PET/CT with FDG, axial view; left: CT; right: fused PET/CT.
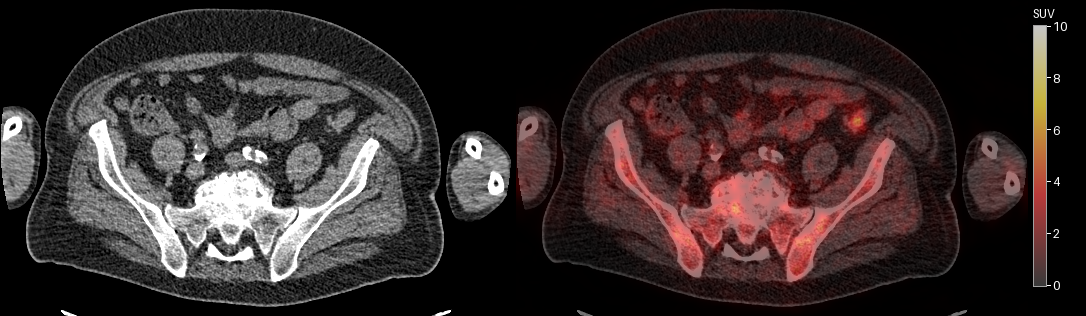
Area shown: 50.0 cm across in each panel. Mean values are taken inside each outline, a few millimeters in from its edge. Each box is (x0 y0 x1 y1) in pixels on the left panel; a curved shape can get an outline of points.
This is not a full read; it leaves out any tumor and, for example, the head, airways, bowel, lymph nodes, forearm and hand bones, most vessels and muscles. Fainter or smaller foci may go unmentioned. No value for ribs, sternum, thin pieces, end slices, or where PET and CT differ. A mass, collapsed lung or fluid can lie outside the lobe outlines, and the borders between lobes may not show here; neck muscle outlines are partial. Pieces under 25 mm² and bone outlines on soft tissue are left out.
Pelvic level.
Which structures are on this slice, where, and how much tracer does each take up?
The left iliac artery is at (243 147 268 164). Right iliac artery at (192 142 208 160). Left iliac vein: outline 234,151 242,154 252,167 259,168 265,175 257,175 250,166 232,166 229,164 226,161 226,156. Right iliac vein, (186 162 203 178), SUVmean 1.7. Left deep back muscles (235 261 263 281): SUVmean 1.0. Right deep back muscles (191 255 222 280): SUVmean 0.8. Left gluteus maximus (301 244 377 274): SUVmean 0.6. The right gluteus maximus is at (101 238 157 267), SUVmean 0.4. Left gluteus medius, outline 391,170 396,171 399,179 402,201 402,220 396,229 352,235 313,254 304,254 309,239 324,224 376,199, SUVmean 1.0. The right gluteus medius is at outline 75,168 82,170 98,191 139,219 151,231 157,246 146,249 117,230 75,218 67,207 67,184, SUVmean 1.0. Left gluteus minimus, outline 377,150 384,153 387,166 376,193 351,209 335,213 341,204 363,189 369,164, SUVmean 1.1. Right gluteus minimus, outline 87,145 96,154 100,173 119,197 104,192 95,183 87,167, SUVmean 1.3. Left iliacus outline 354,133 365,134 367,143 351,165 347,177 325,200 304,203 301,194 334,163 341,147: SUVmean 1.2. Left psoas, (286 144 320 186), SUVmean 1.0. The right iliacus is at outline 117,134 123,139 130,160 163,188 165,197 162,200 147,200 124,178 112,141, SUVmean 0.9. Right psoas (152 136 183 173): SUVmean 1.3. Left ilium, outline 369,139 374,139 377,147 368,164 362,189 322,219 299,248 294,270 287,277 272,281 271,258 278,239 297,220 301,207 316,207 337,190, SUVmean 3.0. The right ilium is at outline 100,121 105,121 117,167 126,183 146,201 159,207 163,220 179,239 187,255 183,277 172,274 164,266 160,244 140,211 101,172 97,145 89,133 92,125, SUVmean 2.8. The sacrum is at (164 193 296 254) and (206 245 253 261), SUVmean 2.5. Vertebra (200 173 260 195): SUVmean 2.7.
There is increased uptake outside the named organs at (337 117 345 125) (peak SUV 5.4 in this picture).